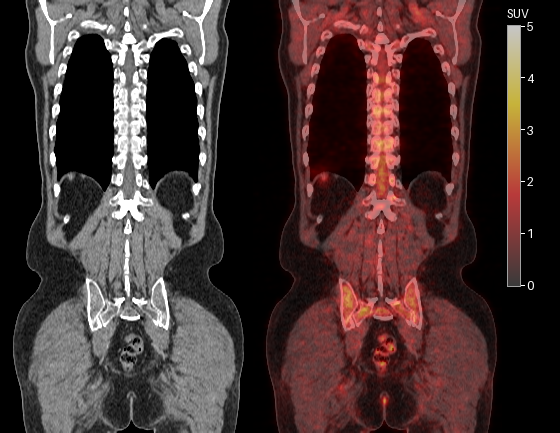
PET/CT with FDG, coronal slice; CT on the left, PET fused with CT on the right.
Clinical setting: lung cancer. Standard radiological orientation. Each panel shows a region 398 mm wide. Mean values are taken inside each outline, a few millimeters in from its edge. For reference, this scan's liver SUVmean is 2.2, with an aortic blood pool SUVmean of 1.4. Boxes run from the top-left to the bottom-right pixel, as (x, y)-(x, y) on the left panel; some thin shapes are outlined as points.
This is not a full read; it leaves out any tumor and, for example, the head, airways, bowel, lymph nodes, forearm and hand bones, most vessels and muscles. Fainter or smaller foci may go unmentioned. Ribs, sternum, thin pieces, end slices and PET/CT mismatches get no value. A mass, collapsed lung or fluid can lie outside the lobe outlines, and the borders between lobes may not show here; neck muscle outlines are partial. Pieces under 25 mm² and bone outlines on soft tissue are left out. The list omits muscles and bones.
The plane lies in the back part of the trunk.
| Structure | Location | Uptake |
|---|---|---|
| liver | (68, 174)-(72, 179) | - |
| left lower lobe | (146, 45)-(199, 185) | SUVmean 0.3, well below the liver |
| right lower lobe | (55, 67)-(112, 188) | SUVmean 0.3, well below the liver |
| left upper lobe | (156, 39)-(177, 48) | - |
| right upper lobe | (65, 36)-(111, 81) | SUVmean 0.4, well below the liver |